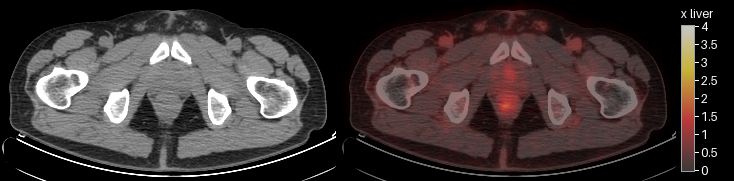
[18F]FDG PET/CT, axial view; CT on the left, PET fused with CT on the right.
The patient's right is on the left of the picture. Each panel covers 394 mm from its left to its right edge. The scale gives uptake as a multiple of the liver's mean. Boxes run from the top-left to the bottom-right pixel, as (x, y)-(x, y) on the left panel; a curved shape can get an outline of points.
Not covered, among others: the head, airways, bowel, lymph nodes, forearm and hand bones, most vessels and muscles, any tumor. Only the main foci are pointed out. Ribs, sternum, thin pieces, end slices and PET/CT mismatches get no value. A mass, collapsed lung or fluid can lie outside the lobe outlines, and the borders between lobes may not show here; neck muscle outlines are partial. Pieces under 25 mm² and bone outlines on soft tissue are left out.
The slice passes through the pelvis.
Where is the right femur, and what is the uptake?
At (36, 67)-(88, 108); mean uptake 0.2 times the liver's.
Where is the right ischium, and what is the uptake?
At (104, 90)-(128, 123); mean uptake 0.4 times the liver's.
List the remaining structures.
Right iliopsoas: (68, 47)-(95, 65); mean uptake 0.3 times the liver's
Left iliopsoas: (242, 50)-(270, 71); mean uptake 0.3 times the liver's
Right pubic body: (150, 42)-(168, 63)
Left femur: (246, 74)-(296, 117); mean uptake 0.1 times the liver's
Left ischium: (208, 89)-(230, 124); mean uptake 0.3 times the liver's
Left gluteus maximus: (180, 120)-(297, 157); mean uptake 0.2 times the liver's
Left pubic body: (171, 41)-(190, 63)
Right gluteus maximus: (36, 109)-(149, 155); mean uptake 0.3 times the liver's
Right femoral artery: (100, 37)-(105, 43)
Left femoral artery: (234, 38)-(240, 46)